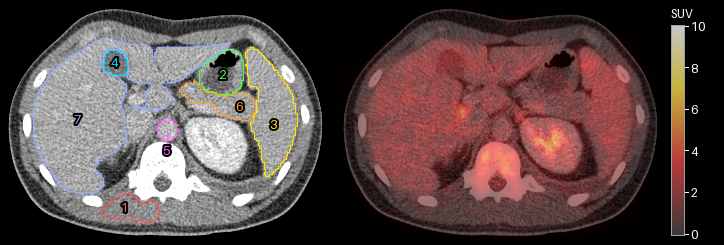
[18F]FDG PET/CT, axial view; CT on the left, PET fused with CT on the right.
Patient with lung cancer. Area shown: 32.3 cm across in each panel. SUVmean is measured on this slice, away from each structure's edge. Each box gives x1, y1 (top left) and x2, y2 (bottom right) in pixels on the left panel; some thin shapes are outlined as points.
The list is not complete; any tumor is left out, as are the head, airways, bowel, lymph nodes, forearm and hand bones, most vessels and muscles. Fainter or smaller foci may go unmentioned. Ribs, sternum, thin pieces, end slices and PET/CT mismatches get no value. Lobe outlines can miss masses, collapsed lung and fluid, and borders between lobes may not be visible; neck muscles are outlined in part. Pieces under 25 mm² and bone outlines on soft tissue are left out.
Abdomen.
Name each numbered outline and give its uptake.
1: right deep back muscles, SUVmean 0.8
2: stomach, SUVmean 1.1, below the liver
3: spleen, SUVmean 2.4, above the liver
4: gallbladder, SUVmean 2.3, above the liver
5: aorta, SUVmean 1.9, similar to the liver
6: pancreas, SUVmean 1.5, below the liver
7: liver, SUVmean 2.0
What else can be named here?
Left adrenal gland: x1=179 y1=107 x2=192 y2=120
Right adrenal gland: x1=122 y1=138 x2=138 y2=151
Left kidney: x1=185 y1=116 x2=247 y2=172; SUVmean 3.1, above the liver
Right kidney: x1=110 y1=158 x2=115 y2=165
Inferior vena cava: x1=125 y1=109 x2=152 y2=137; SUVmean 1.8 away from the focus, similar to the liver
Portal and splenic vein: x1=191 y1=103 x2=216 y2=112 and x1=128 y1=93 x2=144 y2=105
Left deep back muscles: x1=167 y1=195 x2=233 y2=223; SUVmean 0.8
Vertebra: x1=134 y1=143 x2=190 y2=200; SUVmean 3.6
Right ribs: x1=34 y1=70 x2=46 y2=85 and x1=24 y1=113 x2=30 y2=134 and x1=39 y1=164 x2=53 y2=183 and x1=129 y1=172 x2=136 y2=187 and x1=84 y1=197 x2=100 y2=205
Left ribs: x1=282 y1=66 x2=293 y2=82 and x1=302 y1=106 x2=307 y2=122 and x1=276 y1=163 x2=289 y2=182 and x1=188 y1=175 x2=209 y2=191 and x1=234 y1=193 x2=252 y2=205
Increased uptake in or close to the left kidney lies at x1=200 y1=130 x2=227 y2=154; peak SUV 5.6 in this picture.
There is a focus of increased uptake at the edge of the inferior vena cava (peak SUV 5.7 in this picture), at x1=123 y1=108 x2=131 y2=117.